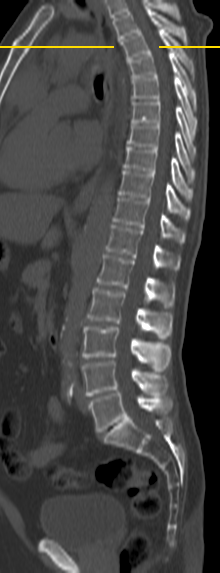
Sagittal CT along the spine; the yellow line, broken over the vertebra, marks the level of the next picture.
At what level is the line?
Level: T4.
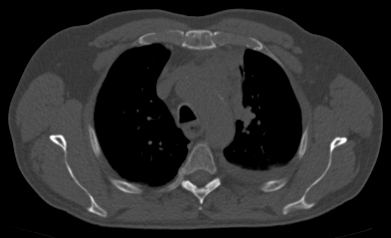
Axial CT, bone window.
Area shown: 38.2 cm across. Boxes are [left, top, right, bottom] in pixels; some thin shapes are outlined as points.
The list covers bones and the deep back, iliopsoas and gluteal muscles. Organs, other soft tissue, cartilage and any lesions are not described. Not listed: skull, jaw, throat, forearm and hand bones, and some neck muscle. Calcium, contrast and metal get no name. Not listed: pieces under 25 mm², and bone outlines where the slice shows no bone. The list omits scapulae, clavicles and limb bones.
T4 vertebra: [184, 144, 215, 174] and [182, 181, 219, 203]. The part of T5 is at [184, 181, 193, 186] and [208, 179, 218, 183]. Left 2nd rib: [243, 37, 283, 66]. The left 3rd rib is at [299, 130, 306, 157]. Left 4th rib: [260, 179, 286, 191]. Right 2nd rib: [133, 35, 147, 44]. Right 3rd rib at [90, 127, 99, 155]. Right 4th rib: [111, 179, 141, 192]. Right 5th rib at [169, 170, 182, 188]. The sternum is at [181, 30, 216, 50]. The left deep back muscles are at [211, 190, 239, 214]. Right deep back muscles at [165, 194, 197, 214].